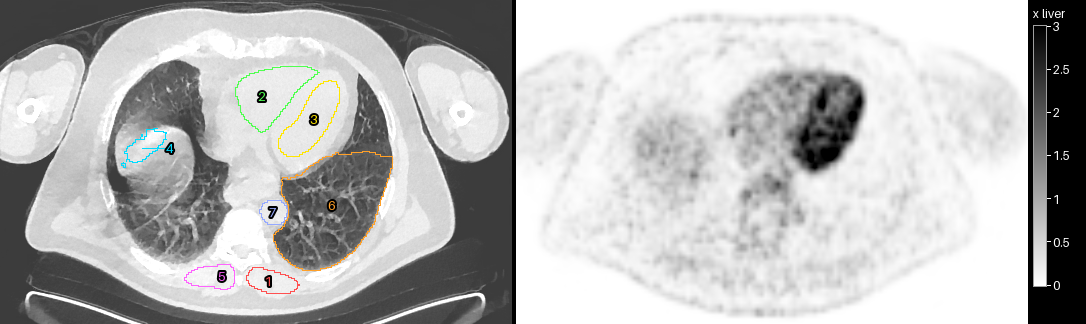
18F-FDG PET/CT, transverse slice (lung window); left: CT; right: PET, darker meaning more uptake.
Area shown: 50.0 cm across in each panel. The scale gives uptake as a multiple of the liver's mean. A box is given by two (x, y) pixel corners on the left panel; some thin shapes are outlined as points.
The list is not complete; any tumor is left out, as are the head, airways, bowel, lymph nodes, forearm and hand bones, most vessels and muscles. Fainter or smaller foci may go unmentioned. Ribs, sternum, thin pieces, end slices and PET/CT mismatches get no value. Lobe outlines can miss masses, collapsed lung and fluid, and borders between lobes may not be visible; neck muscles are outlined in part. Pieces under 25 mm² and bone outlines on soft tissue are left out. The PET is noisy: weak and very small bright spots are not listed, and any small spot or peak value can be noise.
Level of the lung bases and upper abdomen.
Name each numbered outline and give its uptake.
1: left paraspinal muscles, about 0.4 x liver
2: right ventricle, about 1.1 x liver
3: left ventricle, about 2.1 x liver
4: liver
5: right paraspinal muscles, about 0.4 x liver
6: lower lobe of the left lung, about 0.2 x liver
7: aorta, about 0.8 x liver
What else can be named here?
Lower lobe of the right lung: (106, 139)-(231, 264); about 0.4 x liver
Middle lobe of the right lung: (107, 60)-(205, 148); about 0.2 x liver
Upper lobe of the left lung: (338, 74)-(390, 155); about 0.2 x liver
Heart muscle: outline (321, 72) (336, 73) (344, 81) (348, 95) (347, 114) (327, 152) (308, 168) (292, 171) (281, 165) (272, 152) (268, 130) (295, 93); about 2.3 x liver
Right atrium: (215, 104)-(260, 146); about 0.9 x liver
Left humerus: (450, 102)-(473, 124); about 0.3 x liver
Right humerus: (17, 97)-(42, 122); about 0.2 x liver
Sternum: (235, 40)-(266, 57)
Vertebrae (parts of three levels): (224, 212)-(263, 247) and (249, 252)-(255, 256) and (221, 254)-(261, 271) and (236, 277)-(241, 284)
Right ribs: (158, 52)-(174, 62) and (103, 92)-(120, 143) and (101, 181)-(114, 209) and (210, 239)-(223, 259) and outline (134, 250) (151, 260) (166, 264) (173, 270) (173, 273) (157, 273) (153, 269) (147, 268) (135, 257)
Left ribs: (380, 95)-(394, 140) and (378, 178)-(393, 219) and (260, 244)-(270, 262) and (304, 263)-(345, 280)